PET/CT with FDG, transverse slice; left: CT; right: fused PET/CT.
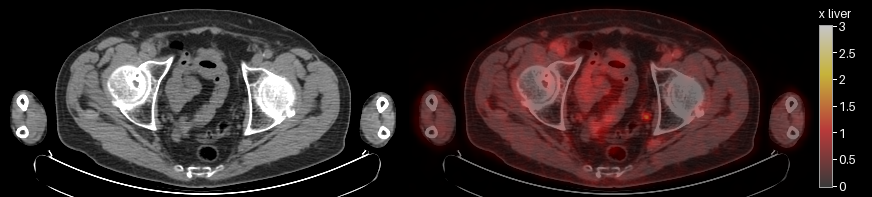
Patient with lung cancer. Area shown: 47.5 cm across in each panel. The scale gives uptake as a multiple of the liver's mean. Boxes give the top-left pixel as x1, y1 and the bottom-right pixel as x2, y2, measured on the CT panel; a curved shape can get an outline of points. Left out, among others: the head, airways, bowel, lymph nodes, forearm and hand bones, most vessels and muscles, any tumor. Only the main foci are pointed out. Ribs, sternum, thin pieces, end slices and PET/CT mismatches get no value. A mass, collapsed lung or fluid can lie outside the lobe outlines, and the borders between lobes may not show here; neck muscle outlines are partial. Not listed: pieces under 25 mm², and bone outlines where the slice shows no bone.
The slice passes through the pelvis.
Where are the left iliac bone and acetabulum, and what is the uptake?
At x1=242 y1=64 x2=293 y2=135; about 0.2 x liver.
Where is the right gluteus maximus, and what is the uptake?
Outline 80,119 98,120 122,130 142,147 161,157 173,169 174,174 132,163 107,150 80,125; about 0.4 x liver.
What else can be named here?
Left iliopsoas muscle: x1=264 y1=53 x2=297 y2=72; about 0.4 x liver
Left external iliac or femoral artery: x1=262 y1=50 x2=272 y2=58
Right pelvic bone around the acetabulum: x1=116 y1=59 x2=171 y2=129; about 0.4 x liver
Left gluteus maximus: outline 328,122 326,130 299,151 241,173 233,174 228,171 234,161 282,134; about 0.3 x liver
Coccyx or lowest sacrum: x1=185 y1=165 x2=222 y2=176 and x1=174 y1=165 x2=182 y2=170
Right gluteus medius: x1=68 y1=71 x2=94 y2=117; about 0.4 x liver
Right femur: x1=107 y1=64 x2=144 y2=103; about 0.3 x liver
Right iliopsoas muscle: x1=112 y1=43 x2=142 y2=62; about 0.5 x liver
Right gluteus minimus: outline 94,76 100,93 116,109 116,114 103,109 88,98 88,86
Left gluteus medius: x1=303 y1=79 x2=335 y2=125; about 0.4 x liver
Right external iliac or femoral artery: x1=141 y1=44 x2=149 y2=51
Left femur: x1=260 y1=78 x2=295 y2=111; about 0.1 x liver
Right external iliac or femoral vein: x1=148 y1=47 x2=157 y2=57
Left gluteus minimus: x1=293 y1=75 x2=317 y2=119; about 0.4 x liver
Left external iliac or femoral vein: x1=251 y1=54 x2=262 y2=66